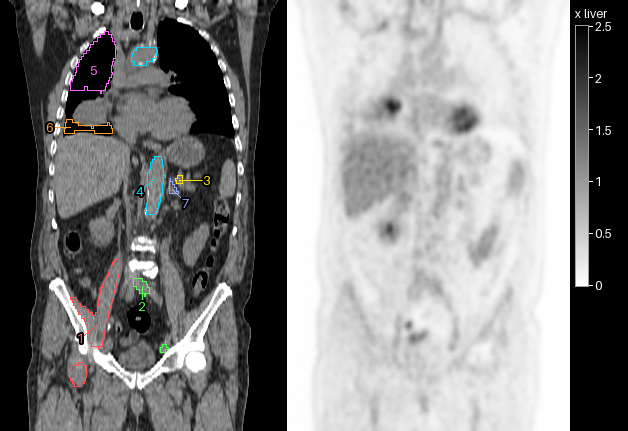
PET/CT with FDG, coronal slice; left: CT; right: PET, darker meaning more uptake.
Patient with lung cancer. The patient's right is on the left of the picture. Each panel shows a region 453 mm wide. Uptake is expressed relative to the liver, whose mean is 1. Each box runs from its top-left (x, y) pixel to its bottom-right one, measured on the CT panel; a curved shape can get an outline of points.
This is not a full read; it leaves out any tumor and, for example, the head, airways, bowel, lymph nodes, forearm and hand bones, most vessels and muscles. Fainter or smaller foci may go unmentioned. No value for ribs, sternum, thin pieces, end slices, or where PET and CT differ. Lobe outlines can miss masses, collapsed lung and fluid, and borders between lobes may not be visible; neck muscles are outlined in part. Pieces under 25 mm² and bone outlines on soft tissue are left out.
The plane lies in the middle of the trunk.
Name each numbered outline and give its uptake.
1: right iliopsoas, mean uptake 0.4 times the liver's
2: left iliac or femoral vein
3: portal and splenic vein
4: aorta, mean uptake 0.7 times the liver's
5: right upper lobe, mean uptake 0.3 times the liver's
6: right lower lobe
7: left adrenal gland
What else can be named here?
Urinary bladder: (120, 344) to (154, 368); peak uptake 0.7 times the liver's mean
Right kidney: (89, 215) to (114, 246); mean uptake 1.3 times the liver's
Liver: (55, 131) to (129, 218) and (133, 159) to (136, 165); here 1.0 times the whole liver's mean
Left lower lobe: (190, 91) to (233, 136); mean uptake 0.2 times the liver's
Right middle lobe: (66, 87) to (99, 118)
Left upper lobe: (158, 19) to (225, 115); mean uptake 0.2 times the liver's
Pancreas: (180, 181) to (195, 193)
Spleen: (219, 159) to (235, 196); mean uptake 0.7 times the liver's
Stomach: (167, 137) to (204, 168); mean uptake 0.5 times the liver's
Right thyroid lobe: (125, 6) to (130, 21)
Myocardium: (153, 97) to (193, 136); mean uptake 0.9 times the liver's
Left atrium: (120, 94) to (159, 130); mean uptake 0.7 times the liver's
Right atrium: (114, 116) to (133, 133); mean uptake 0.7 times the liver's
Left ventricle: (154, 106) to (184, 130); mean uptake 1.3 times the liver's
Left iliac artery: (150, 287) to (160, 305)
Left external iliac or femoral artery: (165, 334) to (169, 346)
Right iliac artery: (125, 287) to (132, 299) and (107, 319) to (113, 330)
Right common iliac vein: (123, 275) to (132, 286)
Right external iliac or femoral vein: (105, 337) to (112, 352)
Inferior vena cava: (122, 156) to (129, 199) and (119, 131) to (136, 146); mean uptake 0.6 times the liver's
Pulmonary artery: (125, 69) to (161, 86); mean uptake 0.7 times the liver's
Left gluteus medius: (221, 300) to (235, 352); mean uptake 0.3 times the liver's
Right gluteus medius: (41, 306) to (57, 346); mean uptake 0.4 times the liver's
Left gluteus minimus: (208, 309) to (222, 355); mean uptake 0.5 times the liver's
Right gluteus minimus: (56, 297) to (69, 339); mean uptake 0.5 times the liver's
Left iliopsoas: outline (166, 247) (168, 258) (182, 287) (185, 312) (190, 312) (191, 309) (199, 306) (213, 290) (209, 305) (202, 314) (198, 315) (198, 318) (190, 325) (181, 339) (173, 339) (166, 308) (162, 277) (162, 256) and (190, 372) to (208, 393); mean uptake 0.3 times the liver's
Left hip bone: outline (219, 284) (226, 284) (231, 293) (230, 296) (226, 296) (219, 303) (211, 315) (202, 337) (203, 349) (190, 349) (186, 353) (186, 358) (180, 368) (174, 368) (173, 371) (161, 371) (160, 374) (152, 377) (148, 383) (145, 383) (139, 389) (137, 383) (139, 372) (141, 375) (144, 372) (151, 372) (154, 365) (161, 361) (168, 350) (181, 343) (181, 340) (184, 339) (195, 322) (198, 321) (200, 315) (210, 305); mean uptake 0.5 times the liver's
Right ilium and acetabulum: outline (56, 278) (60, 278) (63, 281) (70, 302) (85, 325) (87, 352) (81, 352) (79, 349) (75, 328) (70, 321) (62, 300) (56, 296) (54, 289) (49, 289) (49, 284) (51, 281) (55, 281); mean uptake 0.7 times the liver's
Right pubic bone: outline (93, 350) (98, 350) (103, 356) (108, 356) (109, 353) (124, 372) (130, 372) (131, 375) (135, 375) (133, 386) (128, 386) (114, 371) (106, 371) (102, 364) (98, 364) (95, 361); mean uptake 0.5 times the liver's
Left clavicle: (176, 0) to (186, 8)
Right clavicle: (92, 3) to (102, 15)
Left femur: (185, 353) to (205, 371); mean uptake 0.2 times the liver's
Vertebrae (parts of two levels): (137, 247) to (151, 249) and (133, 262) to (151, 268) and (133, 269) to (151, 277)
Right ribs: (94, 28) to (104, 36) and (81, 44) to (88, 52) and (71, 59) to (77, 68) and (65, 75) to (72, 83) and (62, 91) to (66, 102) and (56, 109) to (62, 118) and (54, 125) to (58, 133) and (51, 144) to (55, 155) and (49, 166) to (53, 174) and (49, 191) to (52, 202) and (52, 219) to (55, 227)
Left ribs: (178, 16) to (190, 24) and (199, 31) to (207, 40) and (211, 47) to (217, 52) and (218, 59) to (225, 71) and (224, 78) to (229, 86) and (229, 94) to (234, 105) and (232, 116) to (237, 127) and (235, 137) to (240, 149) and (238, 162) to (242, 174) and (236, 194) to (240, 202)
A focus of increased uptake lies in the chest, right of the midline, at (98, 100) to (112, 115); peak uptake 2.2 times the liver's mean.